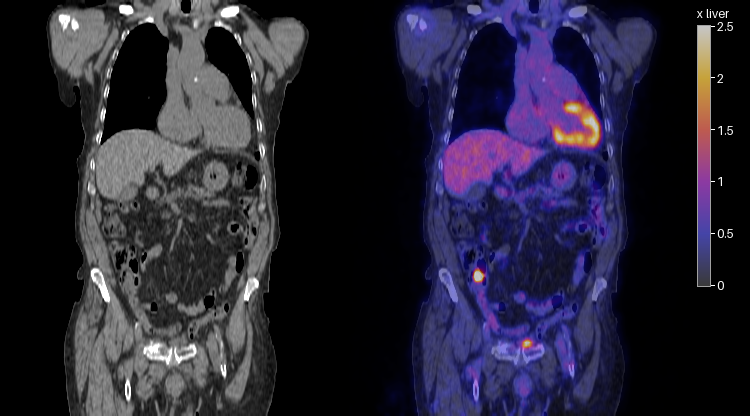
PET/CT with FDG, coronal reformat; left: CT; right: fused PET/CT.
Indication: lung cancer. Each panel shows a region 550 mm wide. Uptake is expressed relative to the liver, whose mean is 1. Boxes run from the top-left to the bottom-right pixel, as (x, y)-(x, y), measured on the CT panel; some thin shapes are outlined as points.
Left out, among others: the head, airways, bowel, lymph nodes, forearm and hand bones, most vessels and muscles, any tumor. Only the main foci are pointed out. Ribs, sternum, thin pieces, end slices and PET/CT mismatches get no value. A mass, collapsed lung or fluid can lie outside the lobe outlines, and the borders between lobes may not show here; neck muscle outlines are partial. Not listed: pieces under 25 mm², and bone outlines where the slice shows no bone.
The plane lies in the middle of the trunk.
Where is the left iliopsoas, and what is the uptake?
At (228, 294)-(245, 349); mean uptake 0.2 times the liver's.
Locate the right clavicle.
At (120, 6)-(131, 15).
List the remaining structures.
Right external iliac or femoral artery: (135, 322)-(139, 327)
Right iliopsoas: (105, 294)-(129, 362); mean uptake 0.3 times the liver's
Left ilium: (244, 278)-(257, 299); mean uptake 0.4 times the liver's
Left clavicle: (222, 6)-(237, 18) and (194, 22)-(197, 27)
Left ventricle: (200, 106)-(244, 143); mean uptake 1.2 times the liver's
Left pubic bone: (175, 344)-(196, 362); mean uptake 0.6 times the liver's
Right ilium: (91, 269)-(108, 302); mean uptake 0.4 times the liver's
Left upper lobe: (205, 28)-(252, 115); mean uptake 0.2 times the liver's
Right atrium: (158, 97)-(198, 140); mean uptake 0.7 times the liver's
Right gluteus minimus: (94, 288)-(99, 312)
Right upper lobe: (111, 25)-(167, 87); mean uptake 0.1 times the liver's
Right lower lobe: (133, 125)-(153, 127) and (101, 134)-(106, 143)
Pulmonary artery: (198, 66)-(228, 99); mean uptake 0.7 times the liver's
Left external iliac or femoral vein: (208, 332)-(218, 362); mean uptake 0.6 times the liver's
Right middle lobe: (104, 81)-(165, 137); mean uptake 0.2 times the liver's
Right external iliac or femoral vein: (134, 328)-(141, 343)
Myocardium: outline (219, 103) (239, 106) (247, 116) (251, 137) (247, 146) (244, 146) (243, 149) (220, 149) (219, 146) (209, 146) (208, 143) (202, 140) (200, 122) (207, 128) (211, 137) (215, 141) (219, 141) (220, 144) (241, 144) (244, 140) (245, 125) (241, 116) (237, 112) (218, 112) (216, 106); mean uptake 2.0 times the liver's
Left ribs: (217, 22)-(230, 30) and (235, 34)-(240, 43) and (246, 56)-(251, 65) and (252, 72)-(255, 83) and (252, 94)-(256, 105) and (257, 119)-(261, 130) and (260, 144)-(264, 155) and (260, 175)-(265, 190)
Urinary bladder: (170, 338)-(186, 346); peak over 2.5 x liver, where the scale ends
Left thyroid lobe: (189, 0)-(199, 18)
Right ribs: (140, 16)-(152, 24) and (122, 31)-(128, 40) and (112, 50)-(117, 58) and (107, 69)-(111, 77) and (104, 88)-(108, 96) and (100, 109)-(105, 121) and (97, 131)-(101, 143) and (91, 160)-(94, 168)
Left external iliac or femoral artery: outline (214, 325) (216, 325) (221, 335) (225, 357) (225, 362) (223, 365) (220, 362) (221, 350) (218, 341) (216, 340)
Aorta: (178, 41)-(210, 108); mean uptake 0.7 times the liver's
Portal and splenic vein: (150, 166)-(154, 171)
Gallbladder: (117, 185)-(136, 202); mean uptake 0.3 times the liver's
Right thyroid lobe: (169, 0)-(182, 18)
Pancreas: (159, 188)-(213, 205) and (166, 213)-(168, 218); mean uptake 0.6 times the liver's
Stomach: (202, 163)-(227, 193); mean uptake 0.7 times the liver's
Right humerus: (59, 16)-(77, 30)
Right pubic bone: (144, 344)-(171, 365); mean uptake 0.5 times the liver's
Liver: (95, 128)-(199, 199); mean uptake on this slice 1.0 times the whole liver's mean
Further areas of uptake in the abdomen or pelvis: (126, 272)-(134, 281); peak over 2.5 x liver, where the scale ends.